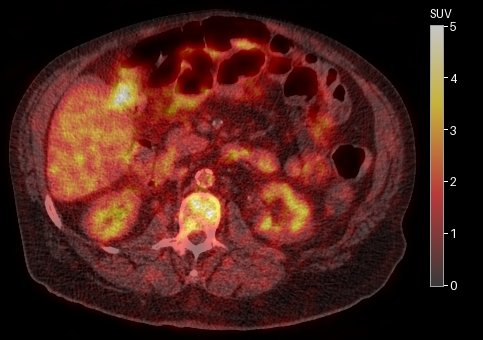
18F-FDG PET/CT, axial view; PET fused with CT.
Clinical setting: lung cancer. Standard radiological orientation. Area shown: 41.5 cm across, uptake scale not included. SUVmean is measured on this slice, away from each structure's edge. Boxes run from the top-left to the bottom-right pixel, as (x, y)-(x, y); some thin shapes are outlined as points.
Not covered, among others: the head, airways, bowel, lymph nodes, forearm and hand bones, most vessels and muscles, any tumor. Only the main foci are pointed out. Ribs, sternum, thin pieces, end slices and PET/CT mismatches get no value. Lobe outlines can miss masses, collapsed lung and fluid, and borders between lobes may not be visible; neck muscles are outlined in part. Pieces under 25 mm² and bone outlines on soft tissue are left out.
The slice passes through the abdomen.
Anatomy and uptake:
- Left kidney: (253, 182)-(312, 243); SUVmean about 2.5, similar to the liver
- Right kidney: (81, 190)-(140, 240); SUVmean about 2.5, similar to the liver
- Liver: (47, 75)-(132, 200); SUVmean about 2.4
- Pancreas: (165, 127)-(206, 157); SUVmean about 1.6, below the liver
- Aorta: (195, 169)-(214, 186); SUVmean about 2.2, similar to the liver
- Inferior vena cava: (168, 167)-(186, 180)
- Left deep back muscles: (202, 252)-(278, 295); SUVmean about 1.0
- Right deep back muscles: (102, 250)-(189, 292); SUVmean about 0.8
- Left psoas: (227, 204)-(250, 242); SUVmean about 0.9
- Right psoas: (148, 206)-(169, 235); SUVmean about 1.2
- Vertebra: (151, 193)-(223, 258); SUVmean about 3.2
- Right ribs: (45, 193)-(60, 226) and (102, 247)-(117, 252)
Further areas of uptake in the abdomen or pelvis: (113, 85)-(131, 105); peak over SUV 5, where the scale ends.